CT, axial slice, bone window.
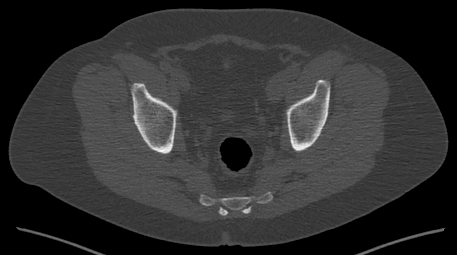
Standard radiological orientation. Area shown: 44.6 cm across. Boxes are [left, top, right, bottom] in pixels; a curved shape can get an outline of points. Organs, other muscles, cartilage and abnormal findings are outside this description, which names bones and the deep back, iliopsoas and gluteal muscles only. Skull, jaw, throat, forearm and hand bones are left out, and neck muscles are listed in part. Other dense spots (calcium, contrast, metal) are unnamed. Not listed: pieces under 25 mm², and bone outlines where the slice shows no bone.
Pelvis.
Left ilium at [287, 80, 329, 151]. Right ilium at [130, 83, 175, 154]. Sacrum: [199, 192, 272, 216]. Left gluteus maximus: outline 369,146 374,146 371,166 359,179 291,211 270,212 270,203 290,184 309,173 328,169. The right gluteus maximus is at [90, 152, 200, 217]. The left gluteus medius is at [315, 72, 383, 165]. Right gluteus medius at [75, 75, 128, 160]. Left gluteus minimus: [320, 75, 348, 145]. The right gluteus minimus is at outline 112,80 120,81 129,119 146,149 130,143 116,125 109,102. The left iliopsoas is at [286, 53, 339, 99]. Right iliopsoas: [122, 58, 175, 102].